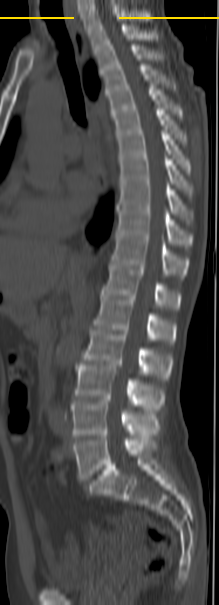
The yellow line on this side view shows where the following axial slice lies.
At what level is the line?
Level: T1.
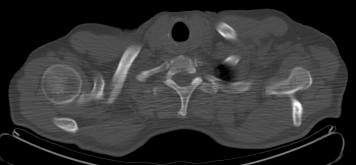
Transverse CT slice, bone window.
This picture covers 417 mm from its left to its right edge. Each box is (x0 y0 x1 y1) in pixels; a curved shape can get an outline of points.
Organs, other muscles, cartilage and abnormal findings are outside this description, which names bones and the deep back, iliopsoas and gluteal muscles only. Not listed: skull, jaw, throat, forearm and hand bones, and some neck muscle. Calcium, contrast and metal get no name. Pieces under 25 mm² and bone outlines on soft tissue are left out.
T1 vertebra: outline 180,56 190,59 195,71 176,72 170,79 180,87 199,82 187,100 184,116 178,114 181,108 180,96 163,81 170,63. Part of T2: (193 77 215 93) and (153 87 160 94). The left 1st rib is at (224 56 238 65). Left 2nd rib at (204 75 250 93). Right 1st rib: (137 61 168 80). Left clavicle at (218 23 237 40). Right clavicle at outline 130,47 138,48 137,53 115,99 104,104 112,90 113,78 120,61. Right humerus at (42 64 81 105). The left scapula is at (266 66 312 125). The right scapula is at (72 78 104 105) and (53 117 77 132). The left deep back muscles are at (190 92 213 116). Right deep back muscles at (155 90 177 112).